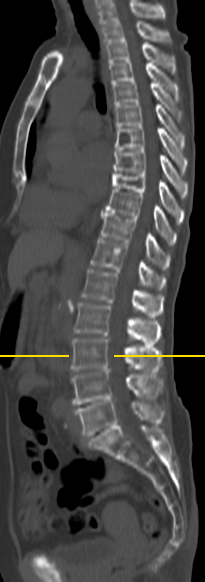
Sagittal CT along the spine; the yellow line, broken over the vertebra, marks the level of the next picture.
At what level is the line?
The line crosses the L3 vertebral body.
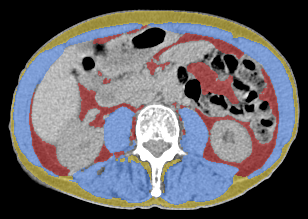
Transverse CT slice, soft-tissue window, with three tissues tinted.
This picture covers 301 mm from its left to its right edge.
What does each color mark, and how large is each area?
Blue: skeletal muscle, 125 cm²
Yellow: subcutaneous fat, 52 cm²
Red: visceral fat, 55 cm²